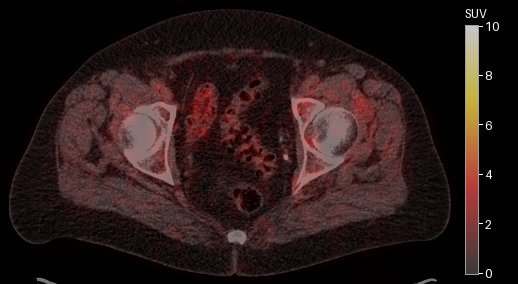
18F-FDG PET/CT, axial view; fused image.
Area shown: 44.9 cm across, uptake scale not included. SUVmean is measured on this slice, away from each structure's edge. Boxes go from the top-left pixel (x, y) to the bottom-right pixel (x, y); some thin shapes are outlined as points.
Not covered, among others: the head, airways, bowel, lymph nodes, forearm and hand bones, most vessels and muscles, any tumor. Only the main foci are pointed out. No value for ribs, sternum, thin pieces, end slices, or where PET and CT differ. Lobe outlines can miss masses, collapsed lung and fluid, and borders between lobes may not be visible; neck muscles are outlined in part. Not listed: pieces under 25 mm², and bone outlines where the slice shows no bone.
Pelvic level.
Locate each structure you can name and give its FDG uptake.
On this slice:
Left external iliac or femoral artery: (309, 74) to (318, 84)
Right external iliac or femoral artery: (150, 79) to (161, 88)
Left external iliac or femoral vein: (299, 80) to (309, 95)
Right external iliac or femoral vein: (161, 86) to (172, 101)
Left gluteus maximus: (265, 171) to (403, 242); mean SUV 0.8
Right gluteus maximus: (61, 171) to (208, 244); mean SUV 0.7
Left gluteus medius: (364, 116) to (398, 178); mean SUV 1.1
Right gluteus medius: (56, 111) to (95, 170); mean SUV 0.9
Left gluteus minimus: (353, 120) to (375, 164); mean SUV 1.4
Right gluteus minimus: (92, 109) to (123, 162); mean SUV 1.0
Left iliopsoas muscle: (313, 74) to (355, 101); mean SUV 1.3
Right iliopsoas muscle: (112, 76) to (158, 102); mean SUV 1.0
Left pelvic bone around the acetabulum: (290, 97) to (343, 190); mean SUV 1.5
Right iliac bone and acetabulum: (125, 102) to (177, 184); mean SUV 1.1
Coccyx or lowest sacrum: (227, 231) to (246, 244)
Left femur: (312, 106) to (355, 156); mean SUV 0.7
Right femur: (119, 113) to (156, 150); mean SUV 0.7